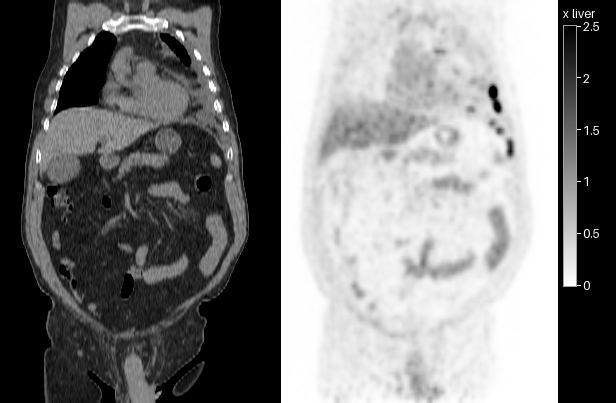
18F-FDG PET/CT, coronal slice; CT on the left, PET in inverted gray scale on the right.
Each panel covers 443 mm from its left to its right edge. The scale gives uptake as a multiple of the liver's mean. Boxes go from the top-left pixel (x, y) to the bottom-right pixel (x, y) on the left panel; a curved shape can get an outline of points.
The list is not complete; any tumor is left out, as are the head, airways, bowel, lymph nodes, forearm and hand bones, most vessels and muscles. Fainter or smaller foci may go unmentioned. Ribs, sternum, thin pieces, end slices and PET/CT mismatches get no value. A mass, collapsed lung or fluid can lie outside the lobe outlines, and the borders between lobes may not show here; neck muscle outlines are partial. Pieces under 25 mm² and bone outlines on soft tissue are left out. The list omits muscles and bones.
The plane lies in the front part of the trunk.
Outlined structures:
- Gallbladder: (48, 153) to (80, 183); mean uptake 0.4 times the liver's
- Liver: (40, 106) to (157, 171); here 0.9 times the whole liver's mean
- Right middle lobe: (55, 78) to (104, 111); mean uptake 0.4 times the liver's
- Right upper lobe: (64, 31) to (115, 80); mean uptake 0.3 times the liver's
- Pancreas: (117, 153) to (167, 177); mean uptake 0.6 times the liver's
- Spleen: (211, 153) to (220, 168)
- Stomach: (155, 128) to (181, 152) and (101, 153) to (120, 168); mean uptake 0.6 times the liver's
- Myocardium: (144, 78) to (189, 124); mean uptake 0.6 times the liver's
- Right atrium: (101, 78) to (126, 111); mean uptake 0.6 times the liver's
- Left ventricle: (155, 87) to (183, 115); mean uptake 0.6 times the liver's
- Right ventricle: (125, 72) to (157, 118); mean uptake 0.7 times the liver's
- Aorta: (111, 50) to (134, 90); mean uptake 0.8 times the liver's
- Portal and splenic vein: (100, 141) to (104, 143)
- Pulmonary artery: (136, 62) to (154, 74); mean uptake 0.8 times the liver's
A focus of increased uptake lies in the chest, left of the midline, at (207, 84) to (219, 111); peak above 2.5 times the liver's mean, the top of the scale. Focal uptake at the edge of a left rib, at (228, 144) to (230, 152): peak uptake 2.4 times the liver's mean.